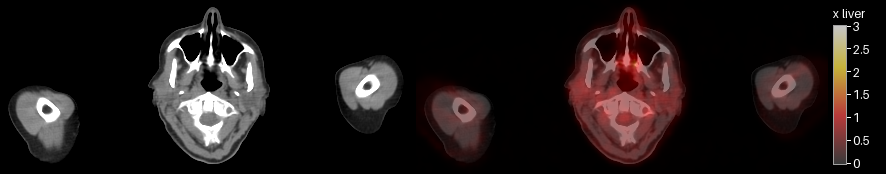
FDG PET/CT, axial view; CT on the left, PET fused with CT on the right.
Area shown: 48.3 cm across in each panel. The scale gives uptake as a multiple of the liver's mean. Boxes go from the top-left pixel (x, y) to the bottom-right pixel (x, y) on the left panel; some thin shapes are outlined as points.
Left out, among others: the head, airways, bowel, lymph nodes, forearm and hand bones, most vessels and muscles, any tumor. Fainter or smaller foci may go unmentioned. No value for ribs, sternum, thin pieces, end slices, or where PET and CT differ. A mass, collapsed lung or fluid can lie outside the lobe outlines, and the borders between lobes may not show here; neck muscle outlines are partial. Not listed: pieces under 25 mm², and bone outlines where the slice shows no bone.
Level of the upper cervical spine.
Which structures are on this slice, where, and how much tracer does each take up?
Structures:
- Left humerus: (356, 74) to (380, 96); mean uptake 0.4 times the liver's
- Right humerus: (36, 97) to (58, 121); mean uptake 0.3 times the liver's
- Cervical vertebrae (parts of two levels): (178, 93) to (237, 115) and (204, 100) to (212, 110) and outline (198, 114) (198, 122) (203, 126) (211, 127) (218, 123) (221, 124) (219, 129) (214, 133) (217, 141) (214, 142) (209, 139) (205, 142) (207, 137) (205, 133) (195, 124) (195, 117); mean uptake 0.5 times the liver's